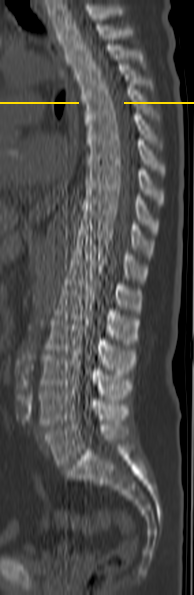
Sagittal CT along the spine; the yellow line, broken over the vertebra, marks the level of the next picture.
Level: T5.
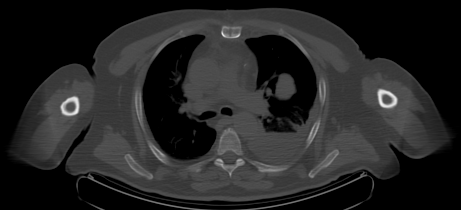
Axial CT, bone window.
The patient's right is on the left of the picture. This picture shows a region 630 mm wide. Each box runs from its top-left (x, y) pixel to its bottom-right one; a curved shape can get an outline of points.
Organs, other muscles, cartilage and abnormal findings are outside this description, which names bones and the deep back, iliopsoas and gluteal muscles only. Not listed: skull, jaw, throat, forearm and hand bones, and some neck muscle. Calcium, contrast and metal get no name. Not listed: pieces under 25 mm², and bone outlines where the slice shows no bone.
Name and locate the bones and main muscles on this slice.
| Structure | Location |
|---|---|
| T5 vertebra | (218, 129) to (241, 154) and outline (242, 160) (243, 164) (237, 166) (230, 175) (220, 165) (214, 163) (217, 161) (221, 163) (222, 162) (224, 165) (234, 165) |
| part of T6 | (216, 159) to (222, 162) and (236, 159) to (241, 162) |
| left 3rd rib | (288, 35) to (309, 57) |
| left 4th rib | (319, 79) to (325, 105) |
| left 5th rib | (306, 120) to (319, 147) |
| left 6th rib | (249, 160) to (288, 171) |
| right 3rd rib | (152, 39) to (171, 58) |
| right 4th rib | (135, 88) to (142, 128) |
| right 5th rib | (149, 143) to (167, 163) |
| right 6th rib | (189, 162) to (204, 171) |
| sternum | (221, 25) to (241, 38) |
| left humerus | (377, 89) to (397, 108) |
| right humerus | (60, 96) to (79, 116) |
| left scapula | outline (334, 149) (336, 149) (338, 153) (332, 161) (322, 167) (313, 176) (310, 176) (309, 173) (311, 170) |
| right scapula | outline (126, 154) (129, 154) (152, 176) (148, 178) (134, 170) (125, 159) (124, 157) |
| left deep back muscles | (234, 167) to (260, 182) |
| right deep back muscles | (198, 167) to (226, 182) |